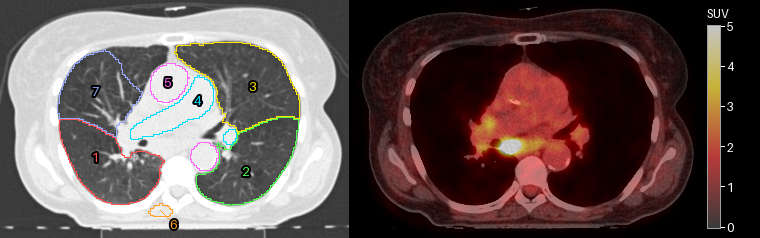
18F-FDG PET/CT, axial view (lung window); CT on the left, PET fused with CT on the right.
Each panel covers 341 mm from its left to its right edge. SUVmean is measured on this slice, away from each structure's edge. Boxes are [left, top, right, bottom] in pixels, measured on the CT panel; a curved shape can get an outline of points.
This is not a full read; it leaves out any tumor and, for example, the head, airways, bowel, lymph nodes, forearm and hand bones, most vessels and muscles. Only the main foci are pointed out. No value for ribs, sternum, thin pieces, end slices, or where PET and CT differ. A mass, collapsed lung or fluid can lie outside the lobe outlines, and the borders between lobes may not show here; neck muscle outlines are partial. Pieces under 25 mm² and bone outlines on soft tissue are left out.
Thoracic level.
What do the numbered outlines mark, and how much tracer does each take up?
1: right lower lobe, SUVmean 0.4
2: left lower lobe, SUVmean 0.3
3: left upper lobe, SUVmean 0.3
4: pulmonary artery, SUVmean 1.8
5: aorta, SUVmean 1.7
6: right deep back muscles
7: right middle lobe, SUVmean 0.3
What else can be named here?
Right upper lobe: [106, 45, 169, 90]; SUVmean 0.3
Left deep back muscles: [182, 205, 210, 218]; SUVmean 0.8
Left scapula: [288, 148, 322, 190]
Right scapula: [35, 149, 61, 182]
Sternum: [161, 33, 190, 43]
Vertebrae (parts of two levels): [163, 157, 193, 187] and [162, 192, 173, 201] and [182, 194, 190, 199] and [163, 199, 192, 210]
Right ribs: [68, 51, 85, 65] and [53, 79, 61, 94] and [51, 109, 58, 125] and [59, 146, 73, 179] and outline 161,182 164,185 162,192 145,208 113,211 97,204 99,202 114,206 133,205 151,195
Left ribs: [268, 46, 286, 61] and [293, 77, 302, 96] and [297, 119, 304, 142] and [267, 169, 289, 201] and [190, 184, 233, 211]
A focus of increased uptake lies in the chest, right of the midline, next to the right lower lobe and the pulmonary artery, at [144, 138, 174, 155]; peak above SUV 5, the top of the scale.